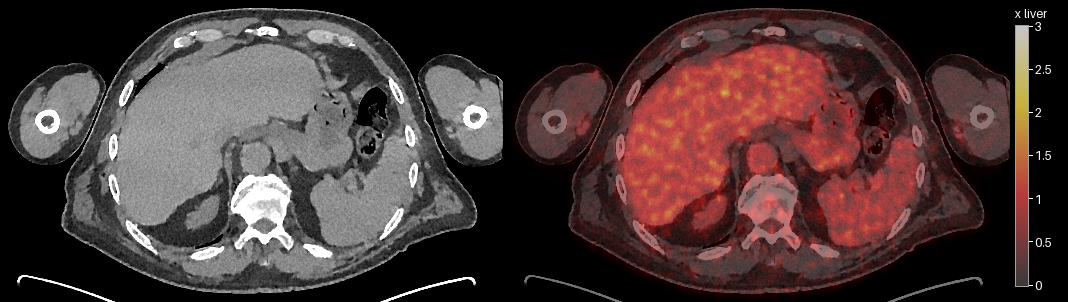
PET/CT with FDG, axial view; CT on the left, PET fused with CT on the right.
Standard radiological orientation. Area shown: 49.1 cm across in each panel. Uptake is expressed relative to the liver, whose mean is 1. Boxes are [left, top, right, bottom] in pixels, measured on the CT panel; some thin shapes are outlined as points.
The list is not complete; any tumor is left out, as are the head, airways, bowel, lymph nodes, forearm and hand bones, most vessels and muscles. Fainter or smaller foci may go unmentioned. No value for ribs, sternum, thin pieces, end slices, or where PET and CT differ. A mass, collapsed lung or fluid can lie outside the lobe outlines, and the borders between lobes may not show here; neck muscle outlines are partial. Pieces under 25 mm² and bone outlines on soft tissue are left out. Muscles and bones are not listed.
Abdominal level.
The left adrenal is at [290, 165, 297, 169]. The right adrenal is at [217, 174, 222, 184]. The right kidney is at [183, 193, 219, 228]. The liver is at [117, 42, 323, 224], here 1.0 times the whole liver's mean. The middle lobe of the right lung is at [140, 65, 160, 83]. Spleen, [312, 134, 408, 245], about 0.8 x liver. Stomach with its contents, [283, 82, 354, 170], about 0.8 x liver. Aorta, [240, 142, 271, 172], about 0.8 x liver. IVC: [221, 127, 237, 141]. Portal or splenic vein at [344, 171, 355, 189].